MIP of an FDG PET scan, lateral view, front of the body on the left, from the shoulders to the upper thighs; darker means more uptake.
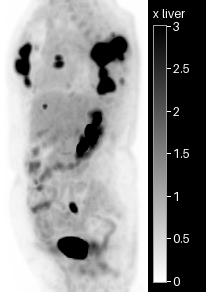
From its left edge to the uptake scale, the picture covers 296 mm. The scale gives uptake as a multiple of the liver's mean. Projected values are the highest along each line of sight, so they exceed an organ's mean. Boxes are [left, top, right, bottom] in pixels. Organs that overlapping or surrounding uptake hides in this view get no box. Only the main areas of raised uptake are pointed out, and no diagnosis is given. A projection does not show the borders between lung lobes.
Liver, [26, 90, 114, 182], around 1.1 on the scale as projected. Bladder, [54, 234, 98, 262], peak above the display maximum of 3 x liver. The kidney region is at [70, 101, 110, 167], peak above the display maximum of 3 x liver.
Increased uptake at the level of the chest covers [87, 31, 129, 95] (peak above the display maximum of 3 x liver). An area of increased uptake lies at the level of the chest, covering [13, 41, 31, 87]; peak above the display maximum of 3 x liver. There is a focus of increased uptake at the level of the chest (peak above the display maximum of 3 x liver), at [51, 55, 64, 70].
Further areas of uptake project over the abdomen or pelvis at [68, 201, 77, 212]; peak above the display maximum of 3 x liver.